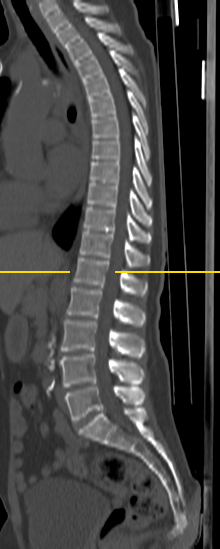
The yellow line on this side view shows where the following axial slice lies.
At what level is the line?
The line runs through the body of L1.
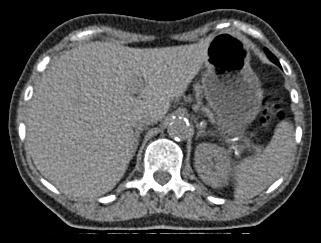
Axial CT, soft-tissue window.
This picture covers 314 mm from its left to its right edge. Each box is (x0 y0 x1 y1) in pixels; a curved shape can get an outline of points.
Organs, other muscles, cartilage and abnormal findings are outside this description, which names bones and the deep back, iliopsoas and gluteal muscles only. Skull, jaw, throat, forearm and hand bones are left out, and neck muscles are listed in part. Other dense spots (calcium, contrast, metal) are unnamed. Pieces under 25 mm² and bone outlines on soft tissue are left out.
The L1 vertebra is at (127 139 193 197). Left 8th rib: (279 59 289 73). Left 9th rib: (291 90 297 101). Left 10th rib: (296 127 301 141). Left 11th rib: (268 179 281 190). The left 12th rib is at (208 197 224 203). Right 8th rib at (39 58 47 69). Right 9th rib at (25 87 32 98). The right 10th rib is at (19 124 24 138). Right 11th rib at (41 179 56 192). Right 12th rib: (99 195 115 202). Left deep back muscles at (165 193 237 218). The right deep back muscles are at (85 193 155 218).